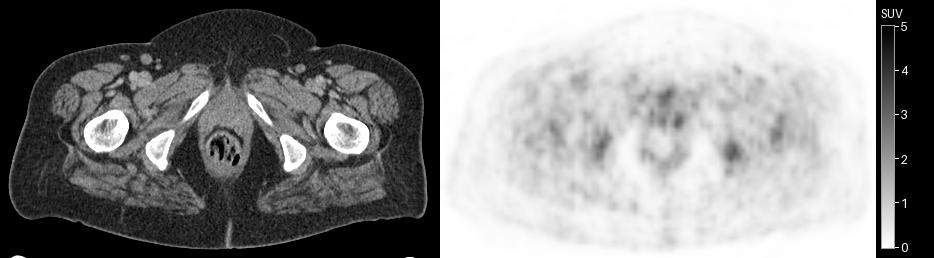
18F-FDG PET/CT, axial view; left: CT; right: PET, darker meaning more uptake.
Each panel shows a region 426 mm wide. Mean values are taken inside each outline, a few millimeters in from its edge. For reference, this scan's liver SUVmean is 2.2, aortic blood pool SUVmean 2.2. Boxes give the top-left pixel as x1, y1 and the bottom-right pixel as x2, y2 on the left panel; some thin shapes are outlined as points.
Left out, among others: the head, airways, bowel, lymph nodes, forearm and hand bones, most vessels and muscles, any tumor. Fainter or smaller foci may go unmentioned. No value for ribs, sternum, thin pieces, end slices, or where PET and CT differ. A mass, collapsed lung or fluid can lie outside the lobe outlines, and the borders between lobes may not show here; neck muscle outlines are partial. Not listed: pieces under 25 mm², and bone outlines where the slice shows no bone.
Pelvic level.
[{"structure": "left gluteus maximus", "location": "x1=261 y1=163 x2=380 y2=213", "uptake": "mean SUV 0.6"}, {"structure": "right gluteus maximus", "location": "x1=72 y1=159 x2=200 y2=212", "uptake": "mean SUV 0.7"}, {"structure": "left iliopsoas muscle", "location": "x1=326 y1=102 x2=339 y2=115"}, {"structure": "right iliopsoas muscle", "location": "x1=111 y1=94 x2=126 y2=110"}, {"structure": "left ischium", "location": "x1=279 y1=135 x2=306 y2=171", "uptake": "mean SUV 2.4"}, {"structure": "left ischiopubic ramus and ischium", "location": "outline 247,92 260,101 277,132 265,125 255,110 248,105 245,97"}, {"structure": "right ischium", "location": "x1=146 y1=130 x2=174 y2=169", "uptake": "mean SUV 2.2"}, {"structure": "right pelvic bone", "location": "outline 207,90 209,94 206,102 191,117 181,123 193,99"}, {"structure": "left femur", "location": "x1=324 y1=112 x2=368 y2=153", "uptake": "mean SUV 1.6"}, {"structure": "right femur", "location": "x1=84 y1=110 x2=128 y2=151", "uptake": "mean SUV 1.4"}]